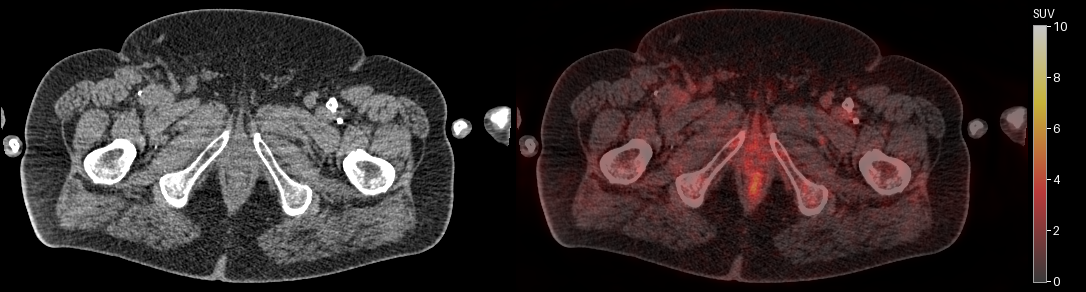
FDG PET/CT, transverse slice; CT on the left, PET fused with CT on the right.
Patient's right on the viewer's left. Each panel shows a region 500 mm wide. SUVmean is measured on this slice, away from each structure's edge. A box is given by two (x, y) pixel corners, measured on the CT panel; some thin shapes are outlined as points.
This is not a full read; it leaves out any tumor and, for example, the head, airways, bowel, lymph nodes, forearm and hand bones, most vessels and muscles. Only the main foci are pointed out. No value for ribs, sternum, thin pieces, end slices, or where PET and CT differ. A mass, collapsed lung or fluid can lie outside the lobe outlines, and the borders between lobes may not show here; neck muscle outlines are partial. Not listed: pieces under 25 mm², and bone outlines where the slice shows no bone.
Pelvic level.
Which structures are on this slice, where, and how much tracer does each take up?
On this slice:
- Left gluteus maximus: (263, 198)-(410, 260); mean SUV 0.6
- Right gluteus maximus: (63, 185)-(197, 246); mean SUV 0.7
- Left iliopsoas muscle: (345, 128)-(365, 150); mean SUV 0.9
- Right iliopsoas muscle: (114, 111)-(137, 137); mean SUV 1.0
- Left ischiopubic ramus and ischium: outline (252, 133) (259, 135) (277, 165) (290, 179) (310, 188) (310, 202) (301, 214) (293, 216) (283, 209) (280, 192) (255, 148); mean SUV 1.8
- Right ischiopubic ramus and ischium: outline (227, 130) (226, 144) (194, 180) (183, 205) (170, 204) (161, 192) (161, 178) (188, 168) (213, 140); mean SUV 1.7
- Left femur: (343, 149)-(394, 194); mean SUV 1.4
- Right femur: (84, 138)-(136, 184); mean SUV 1.3
There is also increased uptake at (234, 175)-(243, 193) (SUV up to 4.8 here), outside the named organs.